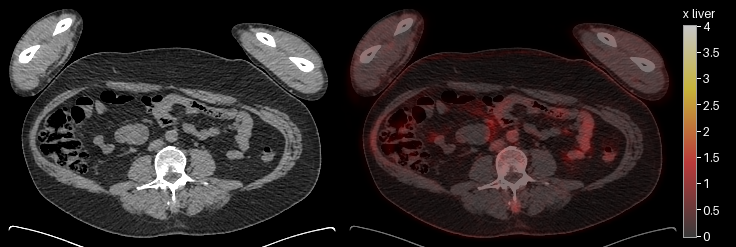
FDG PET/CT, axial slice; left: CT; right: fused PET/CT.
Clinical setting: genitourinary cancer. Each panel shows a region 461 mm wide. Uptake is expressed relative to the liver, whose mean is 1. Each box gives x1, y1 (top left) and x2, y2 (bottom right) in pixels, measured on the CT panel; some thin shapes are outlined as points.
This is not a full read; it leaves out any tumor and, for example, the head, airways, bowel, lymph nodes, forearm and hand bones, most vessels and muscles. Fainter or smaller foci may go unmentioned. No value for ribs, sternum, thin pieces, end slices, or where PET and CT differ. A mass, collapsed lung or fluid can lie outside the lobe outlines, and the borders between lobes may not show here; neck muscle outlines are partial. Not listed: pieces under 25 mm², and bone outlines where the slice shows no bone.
Abdomen.
| Structure | Location | Uptake |
|---|---|---|
| aorta | x1=165 y1=129 x2=176 y2=142 | mean uptake 0.7 times the liver's |
| inferior vena cava | x1=148 y1=139 x2=163 y2=150 | mean uptake 0.6 times the liver's |
| left deep back muscles | x1=179 y1=184 x2=225 y2=213 | mean uptake 0.2 times the liver's |
| right deep back muscles | x1=123 y1=190 x2=169 y2=217 | mean uptake 0.1 times the liver's |
| left psoas | x1=190 y1=149 x2=214 y2=176 | mean uptake 0.1 times the liver's |
| right psoas | x1=129 y1=156 x2=152 y2=181 | mean uptake 0.1 times the liver's |
| vertebra | outline 168,146 176,148 185,156 186,163 182,170 191,179 184,184 177,185 173,199 168,186 137,188 157,178 155,158 | mean uptake 0.4 times the liver's |